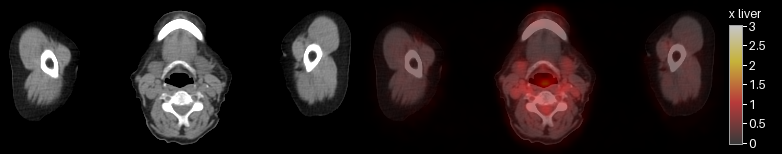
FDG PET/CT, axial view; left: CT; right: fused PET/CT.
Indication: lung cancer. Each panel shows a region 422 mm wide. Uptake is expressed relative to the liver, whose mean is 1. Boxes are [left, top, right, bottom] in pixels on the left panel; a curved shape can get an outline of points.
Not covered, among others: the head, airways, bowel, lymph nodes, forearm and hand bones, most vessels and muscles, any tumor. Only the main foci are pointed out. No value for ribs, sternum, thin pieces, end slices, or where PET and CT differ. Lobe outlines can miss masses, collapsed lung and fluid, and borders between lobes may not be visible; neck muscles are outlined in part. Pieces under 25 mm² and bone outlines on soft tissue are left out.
Level of the middle cervical spine.
Anatomy and uptake:
Left humerus: [304, 44, 321, 70]; about 0.3 x liver
Right humerus: [41, 50, 57, 77]; about 0.2 x liver
Cervical vertebra: outline 178,91 184,91 191,99 187,103 170,104 178,115 186,115 196,104 202,106 188,114 188,125 179,126 179,119 162,107 and [196, 93, 202, 97] and [161, 94, 167, 98]